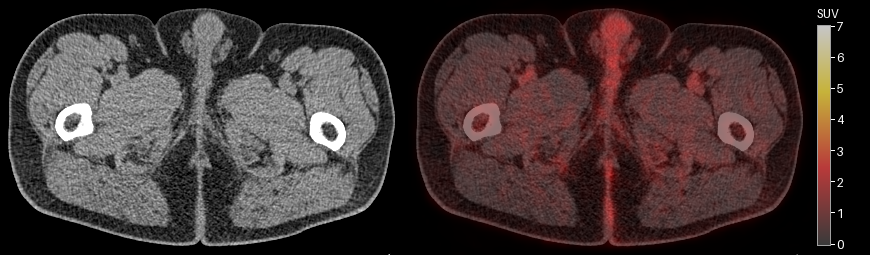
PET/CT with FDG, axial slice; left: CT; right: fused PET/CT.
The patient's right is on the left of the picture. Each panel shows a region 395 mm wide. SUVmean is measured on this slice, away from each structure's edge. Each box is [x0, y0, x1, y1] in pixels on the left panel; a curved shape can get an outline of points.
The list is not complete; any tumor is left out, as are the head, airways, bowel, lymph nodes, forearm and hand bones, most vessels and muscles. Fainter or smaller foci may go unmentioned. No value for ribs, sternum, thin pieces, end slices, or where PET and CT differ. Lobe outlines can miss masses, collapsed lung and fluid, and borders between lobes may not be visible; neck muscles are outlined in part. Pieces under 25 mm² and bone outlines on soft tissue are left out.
Level of the upper thighs, below the pelvic bones.
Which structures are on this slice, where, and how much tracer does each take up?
| Structure | Location | Uptake |
|---|---|---|
| left gluteus maximus | [234, 165, 351, 225] | SUVmean about 0.6 |
| right gluteus maximus | [46, 154, 165, 222] | SUVmean about 0.5 |
| left femur | [310, 112, 345, 150] | SUVmean about 0.9 |
| right femur | [55, 103, 93, 140] | SUVmean about 1.0 |